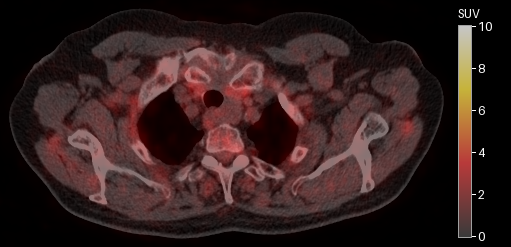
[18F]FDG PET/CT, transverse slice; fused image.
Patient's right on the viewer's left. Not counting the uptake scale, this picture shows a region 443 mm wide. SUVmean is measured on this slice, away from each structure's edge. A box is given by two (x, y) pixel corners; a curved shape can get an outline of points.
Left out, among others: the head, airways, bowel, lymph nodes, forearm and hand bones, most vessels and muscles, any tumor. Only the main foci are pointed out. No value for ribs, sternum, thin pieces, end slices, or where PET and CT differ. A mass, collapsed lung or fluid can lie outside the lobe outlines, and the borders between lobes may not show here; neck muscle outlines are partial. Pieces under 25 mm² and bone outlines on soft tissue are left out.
Lower neck and top of the chest.
The left upper lobe is at (249, 105)-(295, 161), SUVmean about 0.6. Right upper lobe (140, 94)-(201, 163): SUVmean about 0.5. Left thyroid lobe: (220, 85)-(241, 111). The right thyroid lobe is at (194, 84)-(219, 97). Left deep back muscles, (234, 175)-(265, 201), SUVmean about 1.1. Right deep back muscles (188, 173)-(219, 203): SUVmean about 1.3. Left clavicle, (228, 60)-(263, 89), SUVmean about 1.4. The right clavicle is at (184, 64)-(210, 83), SUVmean about 1.9. The left scapula is at outline (369, 114) (377, 114) (381, 116) (384, 119) (387, 125) (387, 131) (385, 134) (380, 137) (371, 140) (367, 145) (367, 149) (371, 159) (371, 177) (373, 180) (373, 187) (366, 191) (362, 191) (361, 190) (362, 173) (360, 166) (357, 160) (353, 156) (349, 156) (344, 159) (339, 160) (338, 162) (333, 165) (333, 167) (331, 169) (329, 167) (323, 170) (319, 175) (312, 179) (300, 178) (292, 186) (292, 190) (294, 192) (296, 190) (296, 194) (295, 195) (291, 188) (293, 183) (300, 176) (309, 175) (315, 171) (328, 158) (341, 153) (345, 150) (351, 142) (355, 133) (362, 122), SUVmean about 0.7. Right scapula, outline (77, 129) (91, 133) (113, 163) (133, 171) (147, 182) (124, 170) (109, 171) (104, 179) (106, 202) (92, 200) (90, 196) (100, 189) (100, 185) (91, 154) (69, 142) (69, 137), SUVmean about 1.0. The sternum is at (189, 48)-(237, 72). Vertebrae (parts of two levels) (206, 124)-(242, 152) and (205, 156)-(216, 161) and (234, 156)-(247, 163) and outline (203, 159) (221, 164) (225, 168) (247, 161) (245, 166) (231, 175) (231, 203) (226, 201) (219, 173) (203, 166) and (245, 165)-(262, 180) and (189, 170)-(202, 180): SUVmean about 2.2. Right ribs: (139, 59)-(178, 106) and (132, 142)-(151, 163) and (179, 169)-(189, 179). Left ribs at (279, 94)-(302, 123) and (291, 147)-(307, 161) and (257, 162)-(282, 178).
Focal uptake in the lower neck or upper chest, near the midline, next to the left thyroid lobe and the left clavicle, at (228, 89)-(248, 96): peak SUV 3.6 in this picture. Focal uptake at the edge of the right thyroid lobe, at (189, 84)-(202, 93): peak SUV 3.1 in this picture.